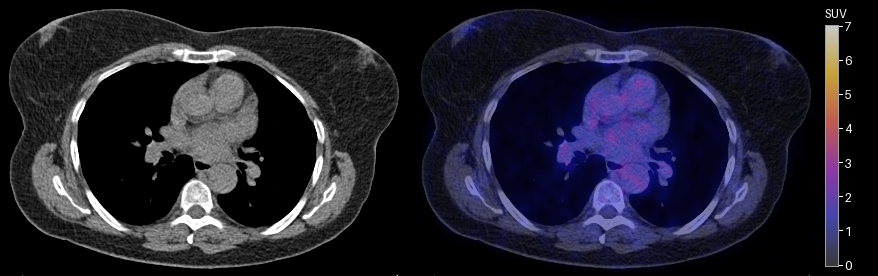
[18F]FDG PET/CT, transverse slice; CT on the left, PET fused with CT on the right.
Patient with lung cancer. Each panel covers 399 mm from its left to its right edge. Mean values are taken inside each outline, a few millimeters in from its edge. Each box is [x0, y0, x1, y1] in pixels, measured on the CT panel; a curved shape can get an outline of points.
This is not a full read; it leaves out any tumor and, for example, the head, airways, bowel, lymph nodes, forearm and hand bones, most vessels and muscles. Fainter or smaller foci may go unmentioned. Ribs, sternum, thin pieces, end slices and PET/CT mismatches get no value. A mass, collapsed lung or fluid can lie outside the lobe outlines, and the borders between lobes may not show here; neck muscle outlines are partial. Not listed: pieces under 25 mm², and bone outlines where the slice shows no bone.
The slice passes through the chest.
| Structure | Location | Uptake |
|---|---|---|
| lower lobe of the left lung | [218, 168, 310, 226] | mean SUV 0.5 |
| lower lobe of the right lung | [83, 156, 193, 224] | mean SUV 0.5 |
| middle lobe of the right lung | [78, 79, 170, 161] | mean SUV 0.4 |
| upper lobe of the left lung | [218, 62, 316, 174] | mean SUV 0.4 |
| upper lobe of the right lung | [103, 62, 205, 97] | - |
| left atrium | [192, 128, 231, 155] | - |
| right atrium | [171, 87, 185, 114] | - |
| aorta | [208, 164, 237, 194] and [182, 95, 211, 115] | mean SUV 1.8 |
| right ventricular outflow tract where it becomes the main pulmonary artery | [209, 73, 242, 109] | mean SUV 1.8 |
| pulmonary artery | [251, 167, 257, 175] | - |
| left paraspinal muscles | [197, 227, 237, 244] | mean SUV 0.8 |
| right paraspinal muscles | [152, 225, 187, 244] | mean SUV 0.8 |
| left scapula | [303, 184, 335, 218] | - |
| right scapula | [53, 177, 89, 213] | - |
| sternum | [184, 50, 217, 62] | - |
| vertebrae (parts of two levels) | [182, 181, 211, 212] and [171, 215, 225, 231] and [188, 235, 193, 241] | mean SUV 1.4 |
| right ribs | [98, 64, 127, 80] and [72, 101, 84, 121] and [71, 141, 77, 170] and outline 88,192 118,224 127,229 121,231 101,217 92,206 | - |
| left ribs | [277, 78, 304, 103] and [314, 119, 324, 143] and [312, 156, 322, 186] and outline 302,201 304,203 298,214 282,229 271,234 262,234 272,225 281,221 | - |